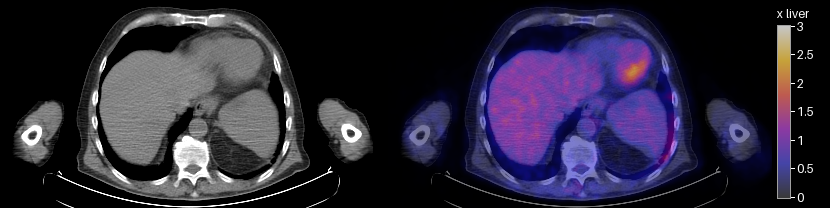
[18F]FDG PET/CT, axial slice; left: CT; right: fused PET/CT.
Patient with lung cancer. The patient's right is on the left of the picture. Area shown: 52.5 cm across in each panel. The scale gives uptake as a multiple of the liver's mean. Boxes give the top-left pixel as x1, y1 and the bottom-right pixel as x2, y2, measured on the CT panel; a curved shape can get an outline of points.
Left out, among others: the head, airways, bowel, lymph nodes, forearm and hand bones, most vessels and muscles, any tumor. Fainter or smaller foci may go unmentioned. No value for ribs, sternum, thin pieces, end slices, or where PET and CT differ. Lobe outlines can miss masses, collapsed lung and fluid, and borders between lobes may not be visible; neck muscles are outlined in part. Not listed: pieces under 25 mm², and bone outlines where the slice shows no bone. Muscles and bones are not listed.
Lower chest and upper abdomen.
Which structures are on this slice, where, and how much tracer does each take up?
On this slice:
- Liver: x1=99 y1=50 x2=213 y2=163; mean uptake on this slice 1.1 times the whole liver's mean
- Lower lobe of the left lung: x1=269 y1=84 x2=285 y2=147 and x1=244 y1=172 x2=255 y2=178
- Lower lobe of the right lung: outline 189,110 191,110 190,119 173,140 171,167 164,176 156,179 134,179 125,176 112,165 101,143 99,123 112,153 121,161 135,167 157,167 165,159 170,129 and x1=101 y1=72 x2=105 y2=80; about 0.5 x liver
- Middle lobe of the right lung: outline 152,26 187,27 191,30 177,38 169,49 152,46 133,48 114,61 106,72 104,71 109,56 125,35 138,28; about 0.2 x liver
- Upper lobe of the left lung: x1=271 y1=73 x2=279 y2=85
- Spleen: x1=219 y1=91 x2=277 y2=156; about 0.8 x liver
- Heart muscle: x1=223 y1=41 x2=263 y2=83; up to 2.2 x liver
- Left ventricle: x1=237 y1=46 x2=257 y2=68
- Right ventricle: x1=195 y1=36 x2=243 y2=66; about 0.6 x liver
- Aorta: x1=189 y1=118 x2=207 y2=137; about 0.7 x liver
- IVC: x1=175 y1=105 x2=184 y2=112